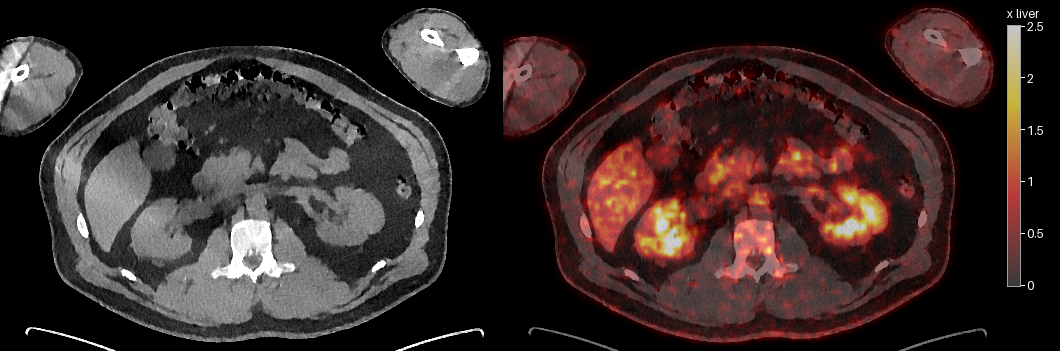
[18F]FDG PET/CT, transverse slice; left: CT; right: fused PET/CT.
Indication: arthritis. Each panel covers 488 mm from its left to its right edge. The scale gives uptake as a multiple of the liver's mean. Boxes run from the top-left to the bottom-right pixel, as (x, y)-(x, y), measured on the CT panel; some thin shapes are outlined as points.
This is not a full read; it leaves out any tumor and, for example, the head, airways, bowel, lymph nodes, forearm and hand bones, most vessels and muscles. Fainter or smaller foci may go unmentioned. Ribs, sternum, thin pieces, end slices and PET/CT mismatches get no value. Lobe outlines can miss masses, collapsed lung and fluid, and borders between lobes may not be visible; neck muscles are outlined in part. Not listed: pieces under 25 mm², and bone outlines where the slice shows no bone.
Abdomen.
Anatomy and uptake:
Gallbladder: (144, 144)-(174, 169); mean uptake 0.7 times the liver's
Left kidney: (318, 189)-(384, 244); mean uptake 1.8 times the liver's
Right kidney: (130, 199)-(191, 258); mean uptake 1.7 times the liver's
Liver: (84, 141)-(148, 251); here 1.0 times the whole liver's mean
Pancreas: (206, 150)-(251, 185); mean uptake 0.9 times the liver's
Aorta: (245, 192)-(266, 215); mean uptake 1.0 times the liver's
Inferior vena cava: (216, 187)-(237, 198)
Left deep back muscles: (261, 270)-(347, 315); mean uptake 0.2 times the liver's
Right deep back muscles: (160, 279)-(251, 321); mean uptake 0.2 times the liver's
Left psoas: (275, 224)-(302, 258); mean uptake 0.1 times the liver's
Right psoas: (203, 230)-(227, 264); mean uptake 0.1 times the liver's
Vertebra: (212, 219)-(294, 283); mean uptake 0.8 times the liver's
Right ribs: (77, 211)-(88, 236) and (121, 270)-(134, 280)
Left ribs: (415, 211)-(424, 226) and (372, 261)-(385, 270)
On PET there is increased uptake at (332, 219)-(362, 235), (343, 195)-(350, 201) and (359, 201)-(373, 221), in or next to the left kidney (brightest of these: peak above 2.5 times the liver's mean, the top of the scale). On PET there is increased uptake at (153, 208)-(169, 233) and (159, 228)-(178, 254), in or next to the right kidney (highest among them: peak above 2.5 times the liver's mean, the top of the scale).